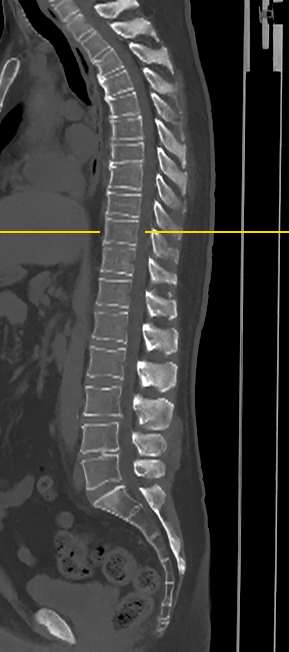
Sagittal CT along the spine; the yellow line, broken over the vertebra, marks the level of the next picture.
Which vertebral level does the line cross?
The line runs through the body of T10.
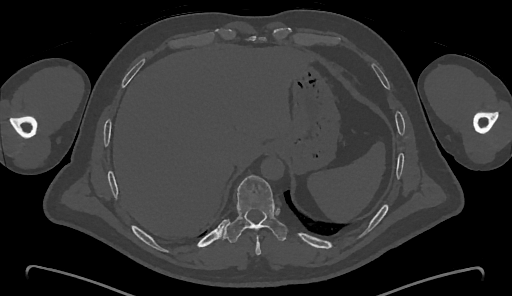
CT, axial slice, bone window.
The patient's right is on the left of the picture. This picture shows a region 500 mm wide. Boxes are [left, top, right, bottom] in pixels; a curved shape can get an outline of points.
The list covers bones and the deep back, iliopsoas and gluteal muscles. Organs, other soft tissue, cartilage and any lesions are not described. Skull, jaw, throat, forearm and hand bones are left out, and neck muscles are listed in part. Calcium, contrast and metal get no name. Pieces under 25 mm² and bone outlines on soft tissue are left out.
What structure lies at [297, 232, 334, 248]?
Left 10th rib.
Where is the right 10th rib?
Outline 226,218 229,218 230,221 225,227 223,237 219,237 205,246 195,246 199,240 214,230.
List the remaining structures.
Left 9th rib: [357, 206, 387, 239]
Right 6th rib: [121, 59, 143, 88]
Right deep back muscles: [197, 235, 253, 265]
T10 vertebra: [226, 175, 287, 242]
Right 9th rib: [132, 227, 171, 252]
Right 7th rib: [104, 119, 111, 146]
Left 6th rib: [372, 64, 390, 89]
Left 8th rib: [395, 153, 404, 178]
Right humerus: [9, 115, 37, 139]
Left 7th rib: [395, 112, 404, 135]
Left deep back muscles: [261, 233, 314, 263]
Right 8th rib: [107, 172, 117, 200]
Part of T9: [255, 240, 260, 254]
Left humerus: [473, 111, 498, 134]